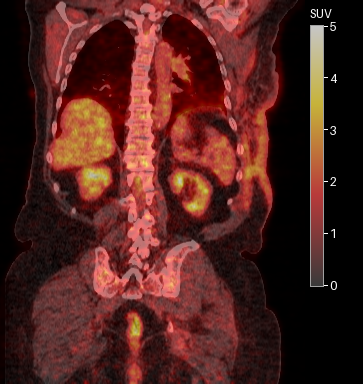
FDG PET/CT, coronal reformat; PET fused with CT.
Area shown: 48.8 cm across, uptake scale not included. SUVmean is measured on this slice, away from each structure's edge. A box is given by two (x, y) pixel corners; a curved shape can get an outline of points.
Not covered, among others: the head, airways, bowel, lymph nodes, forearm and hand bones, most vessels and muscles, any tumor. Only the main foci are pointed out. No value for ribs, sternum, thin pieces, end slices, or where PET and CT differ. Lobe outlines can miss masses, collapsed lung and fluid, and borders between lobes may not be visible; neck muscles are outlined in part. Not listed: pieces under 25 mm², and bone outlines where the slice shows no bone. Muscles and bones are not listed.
The plane lies in the back part of the trunk.
Anatomy and uptake:
Left adrenal gland: (169, 157)-(173, 162)
Left kidney: (167, 167)-(212, 216); SUVmean 2.7
Right kidney: (75, 163)-(111, 199); SUVmean 3.0
Liver: (51, 99)-(116, 169); SUVmean 2.6
Left lower lobe: outline (176, 79) (185, 86) (194, 88) (199, 92) (209, 92) (219, 99) (220, 104) (217, 106) (196, 106) (191, 110) (183, 111) (175, 116) (169, 128) (167, 128) (171, 111) (173, 110) (173, 96) (181, 91) (173, 81) and (221, 107)-(225, 110); SUVmean 1.4
Right lower lobe: (61, 62)-(130, 147) and (56, 127)-(60, 134); SUVmean 0.9
Left upper lobe: (162, 15)-(223, 108); SUVmean 0.8
Right upper lobe: (75, 21)-(133, 66); SUVmean 0.6
Spleen: (171, 116)-(236, 184); SUVmean 2.1
Stomach: (182, 126)-(191, 138)
Aorta: (154, 45)-(170, 128); SUVmean 2.0
Portal and splenic vein: (193, 150)-(196, 153)
Pulmonary artery: (171, 60)-(182, 66)
Increased uptake in or close to the left kidney lies at (177, 176)-(181, 183) and (192, 204)-(195, 207); highest among them: peak SUV 4.8 in this picture. On PET there is increased uptake at (88, 172)-(105, 179), in or next to the right kidney (peak SUV 4.8 in this picture).